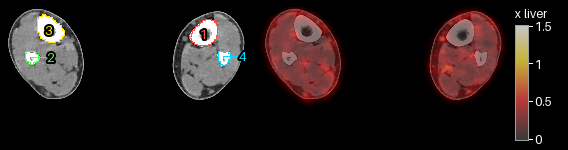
FDG PET/CT, axial view; CT on the left, PET fused with CT on the right.
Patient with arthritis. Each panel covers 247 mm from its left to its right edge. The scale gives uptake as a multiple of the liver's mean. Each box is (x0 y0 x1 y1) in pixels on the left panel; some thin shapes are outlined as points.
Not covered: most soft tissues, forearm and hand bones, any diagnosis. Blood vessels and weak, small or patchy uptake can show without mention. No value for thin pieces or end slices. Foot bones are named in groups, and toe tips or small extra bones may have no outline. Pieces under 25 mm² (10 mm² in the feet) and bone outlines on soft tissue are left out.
Lower legs.
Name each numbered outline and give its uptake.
1: left tibia, mean uptake 0.1 times the liver's
2: right fibula
3: right tibia, mean uptake 0.1 times the liver's
4: left fibula